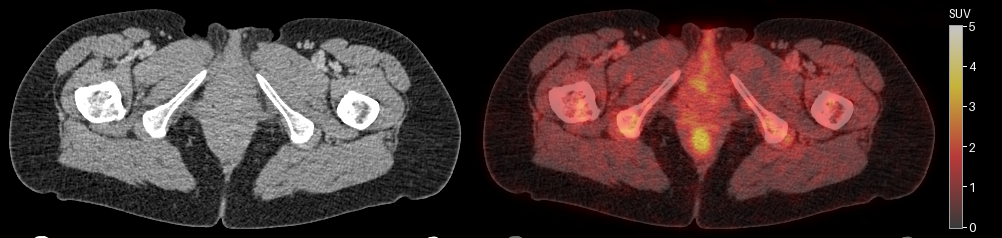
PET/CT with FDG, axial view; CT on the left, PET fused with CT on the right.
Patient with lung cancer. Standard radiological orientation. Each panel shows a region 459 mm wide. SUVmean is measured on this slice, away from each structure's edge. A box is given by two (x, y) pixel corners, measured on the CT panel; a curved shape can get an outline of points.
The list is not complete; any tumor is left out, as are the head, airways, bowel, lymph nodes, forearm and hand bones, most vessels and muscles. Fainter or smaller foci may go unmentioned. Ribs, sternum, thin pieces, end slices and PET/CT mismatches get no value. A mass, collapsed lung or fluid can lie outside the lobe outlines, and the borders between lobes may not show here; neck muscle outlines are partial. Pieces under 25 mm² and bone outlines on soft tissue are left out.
The slice passes through the pelvis.
Anatomy and uptake:
- Left gluteus maximus: (258, 135)-(390, 197); SUVmean 0.8
- Right gluteus maximus: (64, 123)-(191, 188); SUVmean 0.8
- Left iliopsoas: (334, 78)-(348, 90)
- Right iliopsoas: (110, 64)-(128, 83); SUVmean 1.0
- Left inferior pubic (ischiopubic) ramus and ischium: outline (257, 74) (270, 84) (289, 109) (313, 123) (313, 131) (305, 142) (292, 140) (291, 129) (264, 93) (255, 76); SUVmean 1.9
- Right inferior pubic (ischiopubic) ramus and ischium: outline (203, 71) (203, 79) (166, 120) (165, 134) (155, 137) (147, 133) (143, 115) (168, 103); SUVmean 2.1
- Left femur: (337, 91)-(379, 129); SUVmean 1.5
- Right femur: (74, 81)-(125, 122); SUVmean 1.6